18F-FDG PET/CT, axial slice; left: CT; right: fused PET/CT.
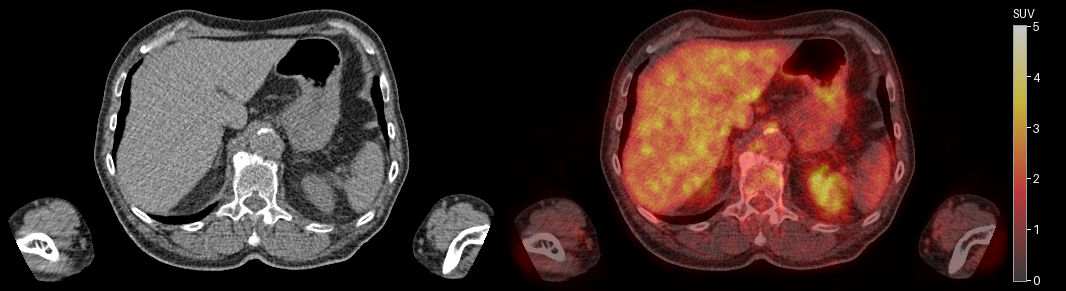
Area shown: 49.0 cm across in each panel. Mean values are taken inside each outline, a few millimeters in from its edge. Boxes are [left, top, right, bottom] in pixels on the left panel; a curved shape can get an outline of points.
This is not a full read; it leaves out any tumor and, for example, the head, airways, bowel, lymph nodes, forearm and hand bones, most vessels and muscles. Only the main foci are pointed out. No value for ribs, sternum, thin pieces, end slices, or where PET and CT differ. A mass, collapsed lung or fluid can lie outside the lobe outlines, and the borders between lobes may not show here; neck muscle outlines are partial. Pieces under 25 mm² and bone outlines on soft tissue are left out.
Lower chest and upper abdomen.
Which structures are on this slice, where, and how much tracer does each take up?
| Structure | Location | Uptake |
|---|---|---|
| left adrenal gland | [295, 157, 308, 162] | - |
| right adrenal gland | [214, 146, 222, 166] | - |
| left kidney | [302, 175, 333, 211] | SUVmean about 3.3 |
| liver | [115, 38, 294, 213] | SUVmean about 2.5 |
| left lower lobe | [372, 86, 387, 139] | - |
| right lower lobe | outline 128,78 127,110 122,117 122,128 114,150 121,94 and [157, 207, 210, 222] | - |
| spleen | [343, 141, 384, 211] | SUVmean about 1.5 |
| stomach | [274, 37, 342, 150] | SUVmean about 1.4 |
| aorta | [249, 129, 277, 154] | SUVmean about 1.9 |
| inferior vena cava | [223, 118, 231, 125] | - |
| left deep back muscles | [262, 221, 322, 256] | SUVmean about 0.8 |
| right deep back muscles | [177, 220, 247, 254] | SUVmean about 0.7 |
| left humerus | [443, 225, 488, 272] | SUVmean about 0.4 |
| right humerus | [17, 233, 58, 261] | SUVmean about 0.4 |
| vertebrae (parts of two levels) | [217, 152, 290, 223] and [249, 234, 257, 243] | SUVmean about 2.0 |
| right ribs | [115, 72, 125, 94] and [109, 114, 116, 128] and [106, 154, 113, 173] and [132, 207, 150, 222] and [180, 221, 202, 230] | - |
| left ribs | [380, 81, 388, 100] and [388, 123, 393, 137] and [389, 161, 398, 180] and [357, 212, 373, 225] and [308, 224, 333, 231] | - |